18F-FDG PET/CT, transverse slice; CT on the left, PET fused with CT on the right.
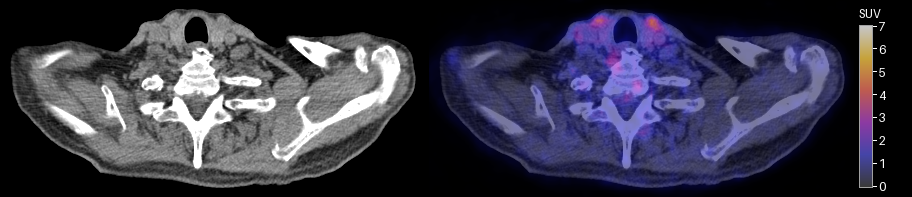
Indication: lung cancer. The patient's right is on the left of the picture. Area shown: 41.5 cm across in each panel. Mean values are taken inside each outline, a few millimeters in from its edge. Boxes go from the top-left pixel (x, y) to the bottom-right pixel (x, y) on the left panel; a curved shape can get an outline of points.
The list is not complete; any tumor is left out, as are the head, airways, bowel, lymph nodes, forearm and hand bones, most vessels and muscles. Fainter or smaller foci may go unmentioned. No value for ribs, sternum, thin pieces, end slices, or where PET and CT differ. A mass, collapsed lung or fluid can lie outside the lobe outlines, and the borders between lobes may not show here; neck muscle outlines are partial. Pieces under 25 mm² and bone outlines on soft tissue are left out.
The slice passes through the thoracic inlet.
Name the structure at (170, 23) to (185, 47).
Right lobe of the thyroid.
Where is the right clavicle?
At (44, 50) to (68, 63).
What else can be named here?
Left ribs: (225, 76) to (260, 86) and (224, 99) to (274, 111)
Right paraspinal muscles: (158, 122) to (191, 157); mean SUV 0.8
Left clavicle: (290, 38) to (336, 69) and (352, 48) to (367, 72); mean SUV 0.6
Right ribs: (142, 76) to (164, 89) and (141, 102) to (163, 116)
Left lobe of the thyroid: (207, 23) to (223, 46)
Left scapula: outline (383, 46) (394, 51) (398, 62) (398, 74) (387, 98) (329, 125) (286, 160) (278, 157) (274, 153) (276, 145) (283, 148) (303, 126) (296, 108) (300, 99) (308, 99) (302, 109) (311, 122) (316, 122) (333, 115) (350, 100) (372, 91) (377, 80) (369, 59); mean SUV 0.8
Vertebrae (parts of three levels): (182, 48) to (213, 74) and (174, 75) to (219, 94) and outline (177, 98) (197, 122) (218, 98) (231, 115) (231, 120) (208, 127) (202, 138) (201, 164) (197, 168) (194, 164) (194, 138) (188, 125) (181, 120) (158, 121) (154, 117) (163, 108) (171, 107); mean SUV 1.6
Left paraspinal muscles: (205, 125) to (237, 161); mean SUV 0.9
Right scapula: outline (51, 106) (89, 124) (95, 132) (77, 131) (57, 116) and (104, 90) to (124, 127)
A focus of increased uptake lies in the lower neck, left of the midline, next to the left lobe of the thyroid, at (219, 18) to (230, 30); SUV up to 4.3 here. A focus of increased uptake lies in the lower neck, right of the midline, at (166, 18) to (175, 24); SUV up to 3.8 here.